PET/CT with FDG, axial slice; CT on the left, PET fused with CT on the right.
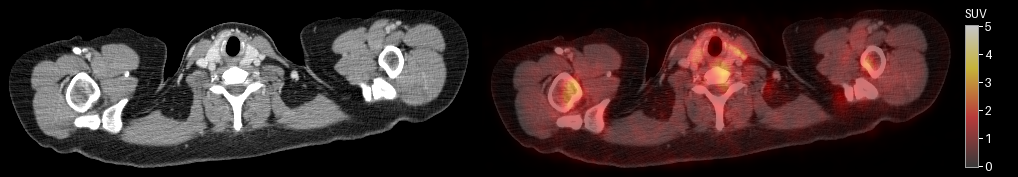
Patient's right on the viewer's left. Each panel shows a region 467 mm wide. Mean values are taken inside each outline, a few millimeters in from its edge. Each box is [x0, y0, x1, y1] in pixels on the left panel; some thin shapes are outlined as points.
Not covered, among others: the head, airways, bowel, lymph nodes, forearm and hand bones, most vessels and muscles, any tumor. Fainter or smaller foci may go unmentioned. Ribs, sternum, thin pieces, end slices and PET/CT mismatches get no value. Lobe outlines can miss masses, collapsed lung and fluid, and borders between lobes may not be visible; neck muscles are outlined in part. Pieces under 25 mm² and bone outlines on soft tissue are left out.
Level of the lower cervical spine.
| Structure | Location | Uptake |
|---|---|---|
| left thyroid lobe | [241, 45, 257, 65] | - |
| right thyroid lobe | [206, 44, 220, 62] | - |
| left deep back muscles (part) | [245, 98, 267, 125] | SUVmean 1.0 |
| right deep back muscles (part) | [205, 99, 230, 125] | SUVmean 0.7 |
| left clavicle | [359, 85, 371, 101] | - |
| right clavicle | [103, 100, 127, 131] | SUVmean 1.1 |
| left humerus | [378, 45, 403, 79] | SUVmean 1.6 |
| right humerus | [66, 72, 100, 114] | SUVmean 1.9 |
| left scapula | [372, 78, 395, 99] | SUVmean 1.2 |
| right scapula | [75, 111, 99, 129] | SUVmean 1.3 |
| cervical vertebrae (parts of two levels) | [223, 67, 247, 83] and outline 256,82 264,86 245,96 239,112 241,126 237,129 234,126 236,119 231,102 222,92 209,89 218,85 231,96 241,96 249,85 | - |